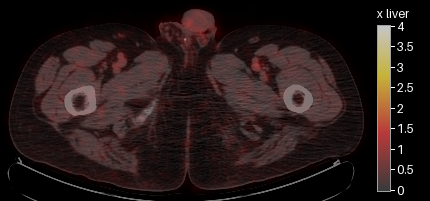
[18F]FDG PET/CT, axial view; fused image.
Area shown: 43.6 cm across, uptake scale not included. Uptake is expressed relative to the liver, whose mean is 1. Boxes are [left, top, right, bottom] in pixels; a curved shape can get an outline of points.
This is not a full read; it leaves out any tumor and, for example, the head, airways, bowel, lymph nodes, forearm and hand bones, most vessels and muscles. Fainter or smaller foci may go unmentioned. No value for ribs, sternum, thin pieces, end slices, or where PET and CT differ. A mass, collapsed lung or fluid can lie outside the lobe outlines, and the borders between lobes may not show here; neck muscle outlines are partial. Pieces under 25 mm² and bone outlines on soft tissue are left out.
Pelvis.
Anatomy and uptake:
- Left gluteus maximus: [249, 127, 308, 163]; mean uptake 0.2 times the liver's
- Right gluteus maximus: [66, 131, 135, 170]; mean uptake 0.3 times the liver's
- Right ischium: [137, 103, 153, 121]
- Left femur: [283, 84, 312, 112]; mean uptake 0.2 times the liver's
- Right femur: [64, 85, 96, 115]; mean uptake 0.3 times the liver's